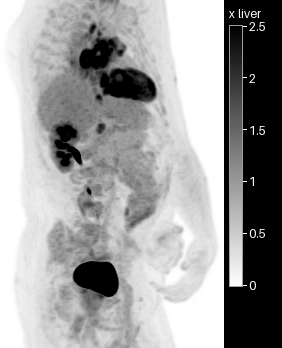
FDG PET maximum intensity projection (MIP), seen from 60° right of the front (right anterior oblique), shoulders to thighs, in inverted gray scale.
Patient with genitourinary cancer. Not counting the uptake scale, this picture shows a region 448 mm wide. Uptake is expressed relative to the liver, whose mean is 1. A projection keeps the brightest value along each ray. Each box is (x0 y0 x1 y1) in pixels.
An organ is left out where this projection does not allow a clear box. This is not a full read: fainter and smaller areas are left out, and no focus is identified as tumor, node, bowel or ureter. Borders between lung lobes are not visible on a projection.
Organs that stand out:
- Heart: (77 53 158 109); peak over 2.5 x liver, where the scale ends
- Liver: (37 65 151 149); projected value about 1.2 x the liver's mean
- Right kidney: (48 117 85 176); peak over 2.5 x liver, where the scale ends
- Urinary bladder: (71 260 121 298); peak over 2.5 x liver, where the scale ends
Increased uptake in the chest covers (68 27 126 96) (peak over 2.5 x liver, where the scale ends). A focus of increased uptake lies in the lower chest or upper abdomen, left of the midline, at (95 94 103 101); peak over 2.5 x liver, where the scale ends. Focal uptake in the lower chest or upper abdomen, right of the midline, at (97 123 104 132): peak uptake 2.3 times the liver's mean.